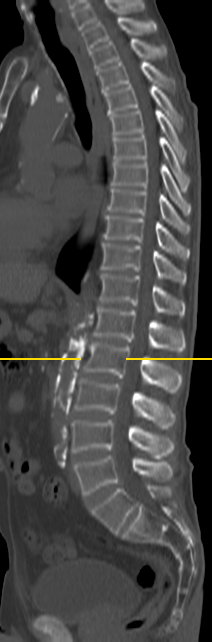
The yellow line on this side view shows where the following axial slice lies.
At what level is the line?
The line runs through the body of L2.
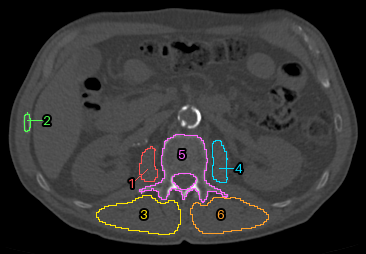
Axial CT, bone window.
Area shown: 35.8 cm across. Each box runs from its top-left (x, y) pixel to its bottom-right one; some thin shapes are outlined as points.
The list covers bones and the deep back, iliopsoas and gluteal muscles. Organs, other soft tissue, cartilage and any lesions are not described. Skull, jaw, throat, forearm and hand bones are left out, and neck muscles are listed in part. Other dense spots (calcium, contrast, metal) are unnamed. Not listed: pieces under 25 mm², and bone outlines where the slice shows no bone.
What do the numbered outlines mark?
1: right psoas muscle
2: right rib 10
3: right paraspinal muscles
4: left psoas muscle
5: L2
6: left paraspinal muscles
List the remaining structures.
Left rib 10: (335, 114) to (341, 130)
Left rib 11: (316, 171) to (328, 188)
Left rib 12: (273, 200) to (291, 205)
Right rib 11: (36, 172) to (47, 190)
Right rib 12: (75, 202) to (90, 207)